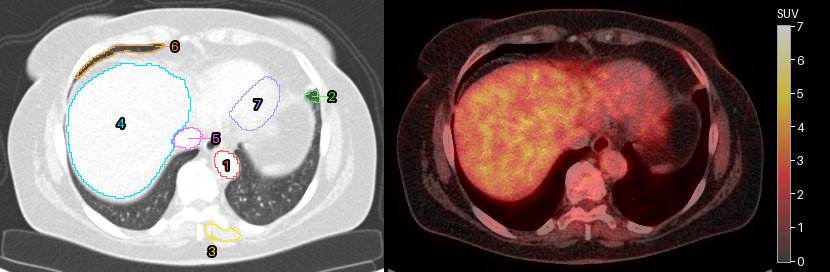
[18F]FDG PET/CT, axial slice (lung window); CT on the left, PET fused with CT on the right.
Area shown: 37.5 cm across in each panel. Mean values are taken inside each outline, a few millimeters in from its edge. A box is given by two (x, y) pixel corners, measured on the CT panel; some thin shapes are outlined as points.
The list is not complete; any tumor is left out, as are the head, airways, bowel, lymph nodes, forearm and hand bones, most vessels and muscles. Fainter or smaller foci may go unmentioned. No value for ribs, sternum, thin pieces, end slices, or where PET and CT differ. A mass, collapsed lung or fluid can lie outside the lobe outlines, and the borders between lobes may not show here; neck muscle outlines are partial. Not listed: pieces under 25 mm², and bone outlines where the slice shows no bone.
Level of the lung bases and upper abdomen.
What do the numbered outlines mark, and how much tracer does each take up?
1: aorta, SUVmean about 2.2
2: left upper lobe
3: left deep back muscles, SUVmean about 1.4
4: liver, SUVmean about 3.3
5: inferior vena cava, SUVmean about 2.4
6: right middle lobe
7: myocardium
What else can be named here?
Left lower lobe: outline (309, 102) (319, 103) (321, 111) (319, 158) (313, 178) (301, 199) (284, 215) (260, 226) (248, 223) (229, 206) (225, 195) (228, 183) (240, 173) (235, 148) (242, 143) (257, 166) (266, 173) (279, 174) (296, 167) (305, 156) (314, 132) (314, 114); SUVmean about 0.6
Right lower lobe: outline (195, 148) (196, 155) (177, 171) (176, 186) (167, 209) (148, 229) (126, 229) (104, 218) (84, 201) (69, 170) (70, 162) (83, 186) (97, 196) (127, 202) (144, 194) (154, 184) (172, 156); SUVmean about 0.6
Spleen: (266, 165)-(279, 170)
Right ventricle: (194, 59)-(265, 116); SUVmean about 2.2
Right deep back muscles: (160, 222)-(194, 241); SUVmean about 1.2
Vertebrae (parts of two levels): (178, 165)-(217, 204) and (169, 207)-(227, 229) and (197, 224)-(200, 239); SUVmean about 2.1
Right ribs: (69, 47)-(97, 81) and (57, 127)-(67, 169) and outline (86, 208) (110, 222) (127, 238) (114, 235) (98, 226) (89, 216) and (150, 219)-(167, 233)
Left ribs: (295, 53)-(321, 87) and (320, 127)-(328, 155) and (294, 180)-(316, 212) and (238, 222)-(262, 232)